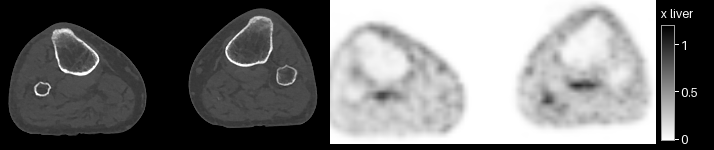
PET/CT with FDG, axial slice (bone window); CT on the left, PET in inverted gray scale on the right.
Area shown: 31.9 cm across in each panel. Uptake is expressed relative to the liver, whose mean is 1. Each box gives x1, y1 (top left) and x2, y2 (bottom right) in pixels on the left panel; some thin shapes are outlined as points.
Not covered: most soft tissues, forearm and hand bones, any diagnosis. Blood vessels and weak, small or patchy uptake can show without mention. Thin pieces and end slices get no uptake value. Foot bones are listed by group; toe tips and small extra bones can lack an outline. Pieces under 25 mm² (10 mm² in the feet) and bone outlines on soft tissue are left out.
The slice passes through the lower legs.
Outlined structures:
- Left fibula: x1=276 y1=65 x2=298 y2=85; mean uptake 0.1 times the liver's
- Right fibula: x1=33 y1=81 x2=51 y2=96
- Left tibia: x1=225 y1=14 x2=273 y2=67; mean uptake 0.1 times the liver's
- Right tibia: x1=50 y1=26 x2=100 y2=76; mean uptake 0.3 times the liver's